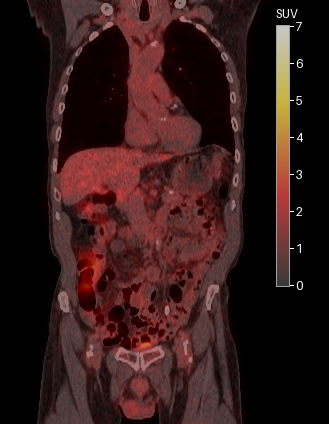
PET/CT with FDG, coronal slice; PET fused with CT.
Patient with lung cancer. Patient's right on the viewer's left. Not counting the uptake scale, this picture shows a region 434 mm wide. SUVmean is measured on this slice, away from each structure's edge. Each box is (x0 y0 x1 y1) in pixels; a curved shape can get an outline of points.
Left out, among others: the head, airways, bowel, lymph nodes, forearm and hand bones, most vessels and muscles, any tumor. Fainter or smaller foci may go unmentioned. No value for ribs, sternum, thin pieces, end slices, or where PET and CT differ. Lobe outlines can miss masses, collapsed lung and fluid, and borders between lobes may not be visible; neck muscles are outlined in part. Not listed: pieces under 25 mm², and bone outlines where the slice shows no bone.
The plane lies in the middle of the trunk.
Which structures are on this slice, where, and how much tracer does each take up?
The bladder is at (135 343 150 350). Liver, (59 148 170 205), mean SUV 1.8. Lower lobe of the left lung, (201 113 233 153), mean SUV 0.2. The lower lobe of the right lung is at (57 118 123 170), mean SUV 0.3. Middle lobe of the right lung (63 75 127 123): mean SUV 0.3. Upper lobe of the left lung, (162 21 229 127), mean SUV 0.3. Upper lobe of the right lung (70 26 127 83): mean SUV 0.3. Pancreas (118 191 143 228) and (161 189 181 202): mean SUV 1.2. Stomach with its contents (172 156 211 194): mean SUV 0.8. Left lobe of the thyroid, (145 9 160 31), mean SUV 1.0. Right lobe of the thyroid, outline 129,4 135,11 138,20 141,23 144,23 144,29 132,22 129,14, mean SUV 1.0. The heart muscle is at outline 175,113 190,114 198,120 202,128 199,142 188,151 173,151 163,147 159,142 157,131 167,143 175,146 185,146 193,140 195,136 193,124 188,119 171,117, mean SUV 0.7. The right atrium is at (123 107 155 145), mean SUV 1.4. Left ventricle, (156 116 194 145), mean SUV 1.2. The aorta is at (129 45 163 117) and (156 238 160 245), mean SUV 1.4. The left external iliac or femoral artery is at (179 330 191 361), mean SUV 1.3. The right external iliac or femoral artery is at (86 334 97 363). Left external iliac or femoral vein, (175 338 184 363), mean SUV 1.2. Right femoral vein at (93 341 101 363). The portal or splenic vein is at (110 184 132 194) and (161 193 164 196). Pulmonary artery, (150 75 167 98), mean SUV 1.5. Left iliopsoas muscle (193 302 209 354): mean SUV 0.6. Right iliopsoas muscle (67 315 82 348): mean SUV 0.5. Left pubis (140 345 163 370): mean SUV 1.2. Left iliac bone (206 283 218 309): mean SUV 0.8. Right pubis (115 347 138 370): mean SUV 1.0. Right iliac bone (58 291 67 310): mean SUV 0.7. The left clavicle is at (175 0 184 8). Right clavicle (101 4 111 14): mean SUV 0.5. Right ribs at (103 23 111 29) and (89 32 97 40) and (76 49 81 55) and (67 66 72 74) and (62 84 66 93) and (59 103 64 113) and (56 128 59 140) and (53 159 56 170) and (54 188 59 200) and (56 212 58 219). Left ribs: (180 17 188 22) and (196 24 205 31) and (211 38 219 46) and (220 53 226 61) and (226 73 232 82) and (230 92 235 102) and (231 118 236 130) and (234 148 238 162) and (233 173 236 185) and (232 199 235 209).